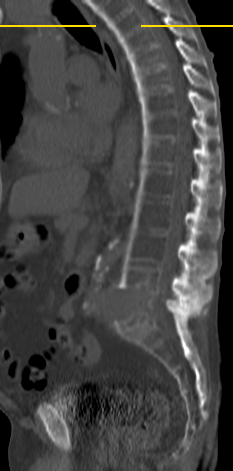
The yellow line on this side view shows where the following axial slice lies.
The line crosses the T6 vertebral body.
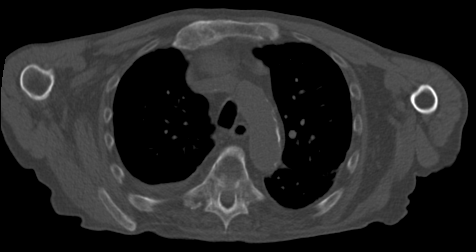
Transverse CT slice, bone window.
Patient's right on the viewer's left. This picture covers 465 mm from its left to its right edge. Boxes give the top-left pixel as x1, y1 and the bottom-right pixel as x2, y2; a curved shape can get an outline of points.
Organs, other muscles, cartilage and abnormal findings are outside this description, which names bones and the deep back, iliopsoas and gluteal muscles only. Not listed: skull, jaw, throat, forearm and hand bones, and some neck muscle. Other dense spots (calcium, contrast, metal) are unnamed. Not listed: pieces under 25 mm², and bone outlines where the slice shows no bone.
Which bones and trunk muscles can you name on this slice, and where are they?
Labeled structures:
- T6 vertebra: x1=209 y1=147 x2=248 y2=187
- Part of T7: x1=204 y1=185 x2=248 y2=227 and x1=192 y1=202 x2=200 y2=207
- Left 2nd rib: x1=294 y1=33 x2=310 y2=41
- Left 3rd rib: x1=331 y1=53 x2=345 y2=66
- Left 4th rib: x1=349 y1=85 x2=359 y2=98
- Left 5th rib: x1=354 y1=114 x2=360 y2=133
- Left 6th rib: x1=348 y1=151 x2=357 y2=172
- Left 7th rib: x1=314 y1=190 x2=342 y2=217 and x1=254 y1=189 x2=263 y2=199
- Right 1st rib: x1=172 y1=33 x2=182 y2=47
- Right 2nd rib: x1=138 y1=41 x2=157 y2=55
- Right 3rd rib: x1=106 y1=76 x2=119 y2=92
- Right 4th rib: x1=104 y1=108 x2=111 y2=123
- Right 5th rib: x1=104 y1=133 x2=113 y2=149
- Right 6th rib: x1=111 y1=165 x2=123 y2=183
- Right 7th rib: x1=129 y1=194 x2=160 y2=210 and x1=184 y1=189 x2=195 y2=205
- Sternum: x1=200 y1=20 x2=259 y2=42
- Left humerus: x1=410 y1=84 x2=437 y2=114
- Right humerus: x1=20 y1=64 x2=54 y2=100
- Right scapula: outline 101,188 135,223 133,229 121,225 109,212 100,198
- Left deep back muscles: x1=232 y1=218 x2=268 y2=235
- Right deep back muscles: x1=183 y1=213 x2=219 y2=232